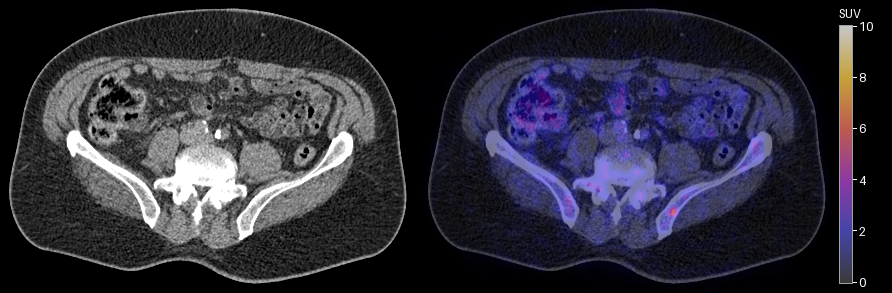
FDG PET/CT, axial slice; CT on the left, PET fused with CT on the right.
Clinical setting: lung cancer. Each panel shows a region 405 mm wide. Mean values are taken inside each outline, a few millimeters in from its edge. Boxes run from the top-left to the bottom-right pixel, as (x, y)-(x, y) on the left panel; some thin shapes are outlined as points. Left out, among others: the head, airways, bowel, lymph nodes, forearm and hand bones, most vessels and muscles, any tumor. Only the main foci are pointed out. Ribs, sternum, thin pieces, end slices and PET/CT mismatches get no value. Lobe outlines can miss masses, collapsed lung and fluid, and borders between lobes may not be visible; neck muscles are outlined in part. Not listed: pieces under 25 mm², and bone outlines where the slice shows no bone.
Pelvic level.
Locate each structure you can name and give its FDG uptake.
[{"structure": "left common iliac artery", "location": "(215, 127)-(229, 140)"}, {"structure": "right common iliac artery", "location": "(195, 119)-(208, 132)"}, {"structure": "left common iliac vein", "location": "(198, 133)-(214, 142)"}, {"structure": "right common iliac vein", "location": "(179, 127)-(197, 143)", "uptake": "SUVmean about 1.0"}, {"structure": "left deep back muscles", "location": "(204, 211)-(234, 246)", "uptake": "SUVmean about 0.8"}, {"structure": "right deep back muscles", "location": "(161, 202)-(192, 240)", "uptake": "SUVmean about 1.0"}, {"structure": "left gluteus medius", "location": "outline (340, 165) (346, 168) (345, 176) (326, 200) (272, 226) (262, 228) (258, 225) (262, 211) (278, 196)", "uptake": "SUVmean about 0.8"}, {"structure": "right gluteus medius", "location": "(72, 158)-(138, 216)", "uptake": "SUVmean about 1.0"}, {"structure": "left iliopsoas", "location": "(239, 143)-(299, 185)", "uptake": "SUVmean about 0.9"}, {"structure": "right psoas", "location": "(146, 129)-(178, 168)", "uptake": "SUVmean about 0.9"}, {"structure": "right iliacus", "location": "(105, 152)-(133, 168)"}, {"structure": "left ilium", "location": "outline (342, 130) (352, 138) (351, 152) (345, 160) (276, 194) (255, 216) (251, 234) (239, 239) (236, 220) (250, 201) (261, 190) (291, 183) (315, 169) (329, 151) (333, 138)", "uptake": "SUVmean about 2.2"}, {"structure": "right ilium", "location": "outline (70, 130) (77, 130) (99, 155) (137, 176) (148, 187) (160, 210) (152, 228) (145, 222) (138, 198) (129, 186) (84, 155) (70, 152) (67, 146)", "uptake": "SUVmean about 1.9"}, {"structure": "vertebrae (parts of two levels)", "location": "(155, 155)-(244, 205) and (181, 192)-(189, 199) and (210, 196)-(220, 206) and (195, 207)-(200, 219)", "uptake": "SUVmean about 2.0"}]